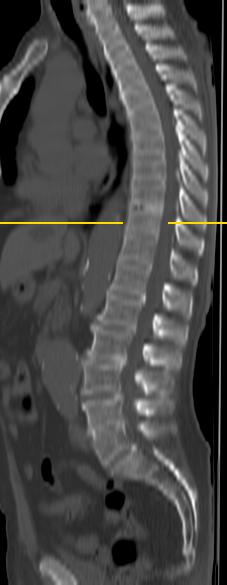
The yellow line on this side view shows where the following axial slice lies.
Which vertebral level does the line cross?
The line crosses the T10 vertebral body.
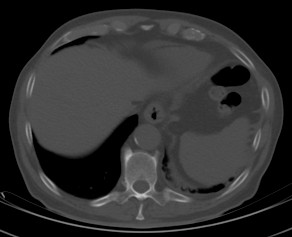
Transverse CT slice, bone window.
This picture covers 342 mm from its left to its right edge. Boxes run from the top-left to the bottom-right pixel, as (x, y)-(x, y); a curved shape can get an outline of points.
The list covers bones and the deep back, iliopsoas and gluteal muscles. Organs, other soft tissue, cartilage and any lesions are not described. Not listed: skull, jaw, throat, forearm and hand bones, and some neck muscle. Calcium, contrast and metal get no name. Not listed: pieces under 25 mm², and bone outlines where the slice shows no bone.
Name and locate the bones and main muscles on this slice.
[{"structure": "part of T9", "location": "(137, 207)-(143, 219)"}, {"structure": "T10 vertebra", "location": "(115, 152)-(166, 205)"}, {"structure": "left 6th rib", "location": "(234, 50)-(254, 68)"}, {"structure": "left 7th rib", "location": "(262, 88)-(268, 109)"}, {"structure": "left 8th rib", "location": "(253, 131)-(260, 150)"}, {"structure": "left 9th rib", "location": "(219, 170)-(248, 197)"}, {"structure": "left 10th rib", "location": "(163, 188)-(190, 201)"}, {"structure": "right 6th rib", "location": "(54, 34)-(69, 46)"}, {"structure": "right 7th rib", "location": "(26, 75)-(34, 96)"}, {"structure": "right 8th rib", "location": "(25, 123)-(31, 144)"}, {"structure": "right 9th rib", "location": "(40, 173)-(59, 195)"}, {"structure": "right 10th rib", "location": "(91, 191)-(119, 206)"}, {"structure": "left deep back muscles", "location": "(144, 202)-(189, 218)"}, {"structure": "right deep back muscles", "location": "(104, 201)-(136, 217)"}]